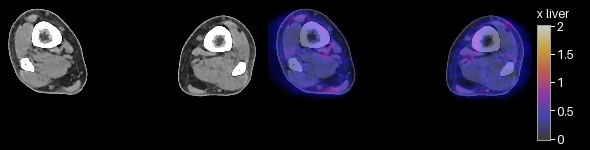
PET/CT with FDG, transverse slice; left: CT; right: fused PET/CT.
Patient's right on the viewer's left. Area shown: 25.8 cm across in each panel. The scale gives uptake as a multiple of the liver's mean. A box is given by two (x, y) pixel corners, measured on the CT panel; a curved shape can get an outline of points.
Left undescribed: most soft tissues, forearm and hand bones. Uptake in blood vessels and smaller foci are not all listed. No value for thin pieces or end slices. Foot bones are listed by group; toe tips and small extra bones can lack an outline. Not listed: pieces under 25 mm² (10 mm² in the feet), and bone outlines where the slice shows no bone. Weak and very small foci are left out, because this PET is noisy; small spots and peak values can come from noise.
Lower legs.
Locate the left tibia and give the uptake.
At (204, 25)-(232, 51); mean uptake 0.2 times the liver's.
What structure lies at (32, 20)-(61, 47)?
Right tibia, mean uptake 0.3 times the liver's.
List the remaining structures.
Right fibula: (19, 57)-(34, 70)
Left fibula: (233, 61)-(246, 76)